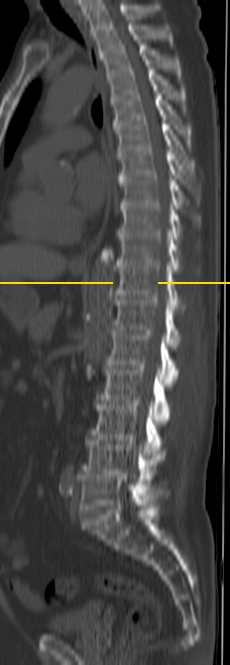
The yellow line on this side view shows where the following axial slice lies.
The line crosses the T11 vertebral body.
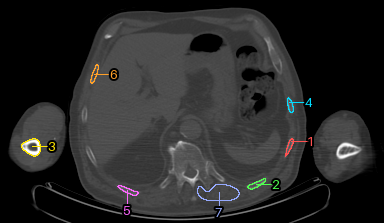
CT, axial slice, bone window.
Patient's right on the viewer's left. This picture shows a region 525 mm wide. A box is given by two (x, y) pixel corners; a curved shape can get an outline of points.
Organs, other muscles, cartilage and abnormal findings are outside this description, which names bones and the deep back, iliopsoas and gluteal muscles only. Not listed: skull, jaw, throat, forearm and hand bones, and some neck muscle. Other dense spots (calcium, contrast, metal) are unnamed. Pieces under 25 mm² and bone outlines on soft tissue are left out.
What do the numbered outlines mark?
1: left 9th rib
2: left 10th rib
3: right humerus
4: left 8th rib
5: right 10th rib
6: right 7th rib
7: left deep back muscles
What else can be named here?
T11 vertebra: (169, 141)-(211, 191)
Left 7th rib: (273, 59)-(282, 73)
Left 11th rib: (210, 166)-(224, 181)
Right 8th rib: (82, 106)-(86, 121)
Right 9th rib: (86, 147)-(96, 165)
Right 11th rib: (160, 178)-(168, 187)
Left humerus: (336, 142)-(360, 159)
Right deep back muscles: (144, 187)-(189, 204)